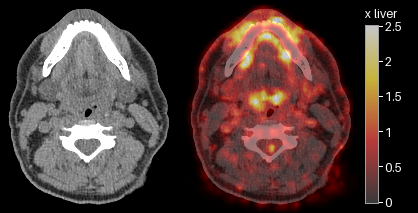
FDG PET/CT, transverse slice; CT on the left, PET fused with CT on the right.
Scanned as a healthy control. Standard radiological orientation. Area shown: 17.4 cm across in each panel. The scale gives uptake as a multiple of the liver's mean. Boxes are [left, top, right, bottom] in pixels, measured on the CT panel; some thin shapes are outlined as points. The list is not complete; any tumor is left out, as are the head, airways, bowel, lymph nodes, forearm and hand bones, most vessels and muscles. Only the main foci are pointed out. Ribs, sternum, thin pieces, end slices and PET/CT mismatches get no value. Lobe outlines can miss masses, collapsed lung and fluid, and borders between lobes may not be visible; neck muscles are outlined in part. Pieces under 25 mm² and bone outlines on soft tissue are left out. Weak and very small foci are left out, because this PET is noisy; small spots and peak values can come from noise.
Level of the middle cervical spine.
Cervical vertebra: [60, 125, 114, 161].
Focal uptake at the level of the middle of the neck, over 4 cm in front of the spine, at [86, 16, 119, 42]: peak above 2.5 times the liver's mean, the top of the scale. There is a focus of increased uptake at the level of the middle of the neck, over 4 cm in front of the spine, near the midline (peak above 2.5 times the liver's mean, the top of the scale), at [75, 31, 108, 64]. Focal uptake at the level of the middle of the neck, near the midline, in front of the spine, at [67, 91, 102, 109]: peak above 2.5 times the liver's mean, the top of the scale. Focal uptake at the level of the middle of the neck, over 4 cm in front of the spine, at [58, 44, 73, 68]: peak above 2.5 times the liver's mean, the top of the scale. Focal uptake at the level of the middle of the neck, over 4 cm in front of the spine, at [49, 21, 74, 42]: peak uptake 2.2 times the liver's mean.